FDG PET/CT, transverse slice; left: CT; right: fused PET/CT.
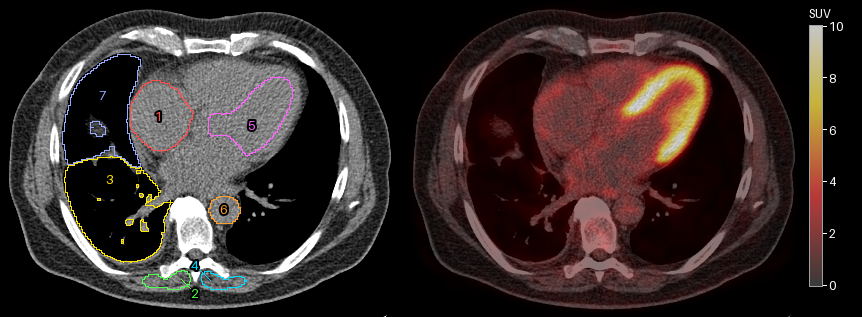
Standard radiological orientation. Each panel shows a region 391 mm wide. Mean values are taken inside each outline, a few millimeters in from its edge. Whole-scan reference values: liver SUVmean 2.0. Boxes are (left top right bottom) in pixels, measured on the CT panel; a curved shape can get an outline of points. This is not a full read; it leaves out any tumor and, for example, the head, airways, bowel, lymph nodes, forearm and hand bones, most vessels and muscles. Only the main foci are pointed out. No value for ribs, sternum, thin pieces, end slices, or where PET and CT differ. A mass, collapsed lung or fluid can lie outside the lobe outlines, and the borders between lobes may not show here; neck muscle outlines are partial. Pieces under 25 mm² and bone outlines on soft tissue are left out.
The slice passes through the chest.
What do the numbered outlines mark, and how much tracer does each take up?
1: right atrium, SUVmean 1.6, below the liver
2: right deep back muscles, SUVmean 0.8
3: right lower lobe, SUVmean 0.6, well below the liver
4: left deep back muscles, SUVmean 0.7
5: left ventricle, SUVmean 3.4, above the liver
6: aorta, SUVmean 1.7, similar to the liver
7: right middle lobe, SUVmean 0.5, well below the liver
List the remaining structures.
Left lower lobe: (227 159 335 263); SUVmean 0.5, well below the liver
Left upper lobe: outline 304,65 320,76 334,103 338,120 337,158 304,159 280,172 254,175 254,171 278,156 298,126 310,95; SUVmean 0.4, well below the liver
Myocardium: outline 270,67 289,68 297,74 301,83 301,106 280,149 269,158 251,162 247,157 273,138 290,109 293,98 290,80 284,76 270,76 230,112 211,113 211,110 245,80; SUVmean 8.5, well above the liver
Left atrium: (164 136 246 189); SUVmean 1.4, below the liver
Right ventricle: (178 59 267 112); SUVmean 1.9, similar to the liver
Left scapula: (350 202 357 207)
Sternum: (186 39 229 53)
Vertebrae (parts of two levels): (171 197 210 253) and (161 257 229 276) and (191 271 198 279); SUVmean 1.7
Right ribs: (60 63 82 99) and (50 128 58 163) and outline 62,203 76,228 102,262 126,273 106,271 84,252 67,225
Left ribs: (284 45 315 67) and (340 103 347 142) and (331 169 346 198) and outline 316,234 314,244 294,265 279,272 263,273 278,267